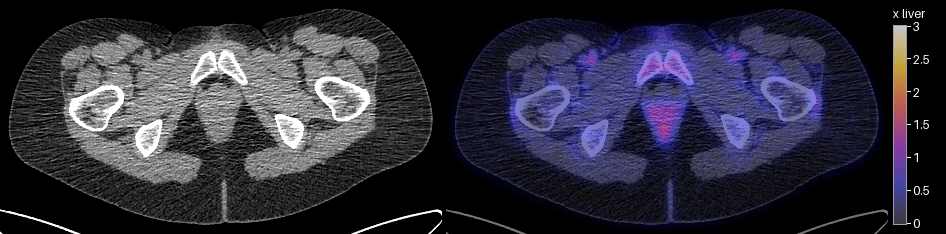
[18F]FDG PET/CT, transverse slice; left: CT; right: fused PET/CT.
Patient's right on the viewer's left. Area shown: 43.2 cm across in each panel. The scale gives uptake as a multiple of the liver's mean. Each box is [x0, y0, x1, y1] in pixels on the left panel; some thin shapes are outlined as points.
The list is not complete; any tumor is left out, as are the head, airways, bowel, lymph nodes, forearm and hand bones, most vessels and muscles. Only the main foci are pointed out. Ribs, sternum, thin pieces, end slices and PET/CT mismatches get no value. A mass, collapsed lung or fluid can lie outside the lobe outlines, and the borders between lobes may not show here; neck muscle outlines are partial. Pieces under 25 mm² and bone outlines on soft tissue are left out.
The slice passes through the pelvis.
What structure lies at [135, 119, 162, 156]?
Right ischium, mean uptake 0.5 times the liver's.
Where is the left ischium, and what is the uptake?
At [275, 114, 304, 147]; mean uptake 0.5 times the liver's.
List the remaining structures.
Left femur: [314, 76, 369, 121]; mean uptake 0.4 times the liver's
Right pubic bone: [191, 49, 216, 85]; mean uptake 0.9 times the liver's
Right femur: [69, 84, 124, 131]; mean uptake 0.3 times the liver's
Left pubic bone: [218, 48, 247, 84]; mean uptake 0.8 times the liver's
Left iliopsoas: [305, 57, 327, 75]; mean uptake 0.3 times the liver's
Left gluteus maximus: outline 360,122 368,122 364,135 311,167 259,179 249,172 248,162 255,154 269,151 297,153 328,129; mean uptake 0.2 times the liver's
Right gluteus maximus: [74, 129, 197, 181]; mean uptake 0.2 times the liver's
Right iliopsoas: [109, 65, 130, 82]; mean uptake 0.3 times the liver's